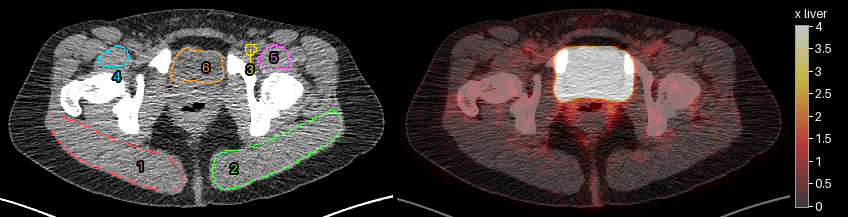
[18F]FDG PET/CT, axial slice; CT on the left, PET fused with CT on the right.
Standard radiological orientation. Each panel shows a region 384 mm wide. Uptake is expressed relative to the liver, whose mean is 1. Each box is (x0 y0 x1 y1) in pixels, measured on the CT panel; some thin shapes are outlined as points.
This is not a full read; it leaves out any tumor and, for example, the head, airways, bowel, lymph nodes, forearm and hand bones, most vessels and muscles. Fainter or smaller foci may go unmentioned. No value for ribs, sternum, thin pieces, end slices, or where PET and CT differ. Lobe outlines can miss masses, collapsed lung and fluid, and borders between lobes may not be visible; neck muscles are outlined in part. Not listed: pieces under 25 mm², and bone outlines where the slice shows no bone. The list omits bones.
Pelvic level.
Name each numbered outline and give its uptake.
1: right gluteus maximus, about 0.2 x liver
2: left gluteus maximus, about 0.2 x liver
3: left femoral vein
4: right iliopsoas muscle, about 0.4 x liver
5: left iliopsoas muscle, about 0.4 x liver
6: bladder, peak above the display maximum of 4 x liver
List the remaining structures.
Left femoral artery: (255 41 264 49)
Right femoral artery: (126 41 134 48)
Right femoral vein: (132 43 142 51)
On PET there is increased uptake at (156 46 237 102), in or next to the bladder (peak above the display maximum of 4 x liver). The bladder's uptake reaches beyond its CT outline.